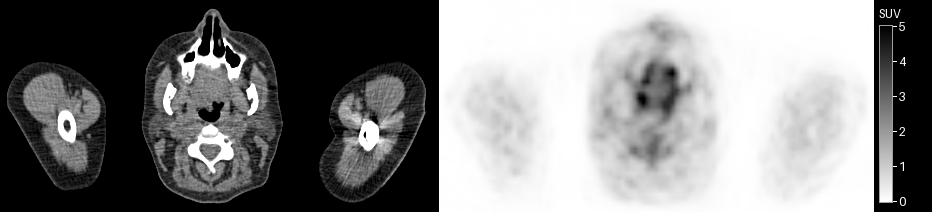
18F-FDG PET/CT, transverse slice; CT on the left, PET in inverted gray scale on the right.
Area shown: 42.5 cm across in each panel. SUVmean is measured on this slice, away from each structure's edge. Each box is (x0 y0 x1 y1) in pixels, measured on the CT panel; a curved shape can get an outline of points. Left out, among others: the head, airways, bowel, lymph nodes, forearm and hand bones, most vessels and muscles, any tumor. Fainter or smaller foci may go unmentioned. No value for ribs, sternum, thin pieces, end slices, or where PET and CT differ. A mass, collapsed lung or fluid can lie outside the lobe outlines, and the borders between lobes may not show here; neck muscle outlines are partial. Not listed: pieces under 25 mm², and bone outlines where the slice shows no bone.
Level of the upper cervical spine.
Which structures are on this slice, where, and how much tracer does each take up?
| Structure | Location | Uptake |
|---|---|---|
| left humerus | (359 121 378 150) | SUVmean 0.8 |
| right humerus | (58 109 75 142) | SUVmean 1.0 |
| cervical vertebrae (parts of two levels) | (202 124 217 134) and outline 218,133 228,136 223,139 225,144 232,141 229,144 232,155 231,158 215,161 213,172 203,160 189,154 189,145 195,144 198,136 212,139 | - |
Focal uptake at the level of the upper neck, near the midline, in front of the spine, at (197 91 211 108): peak above SUV 5, the top of the scale. A focus of increased uptake lies at the level of the upper neck, left of the midline, in front of the spine, at (219 67 240 114); peak above SUV 5, the top of the scale. There is a focus of increased uptake at the level of the upper neck, over 4 cm in front of the spine, near the midline (peak SUV 4.5 in this picture), at (202 64 214 88).